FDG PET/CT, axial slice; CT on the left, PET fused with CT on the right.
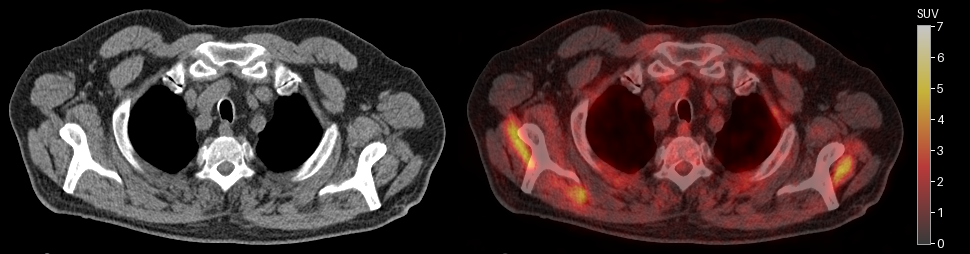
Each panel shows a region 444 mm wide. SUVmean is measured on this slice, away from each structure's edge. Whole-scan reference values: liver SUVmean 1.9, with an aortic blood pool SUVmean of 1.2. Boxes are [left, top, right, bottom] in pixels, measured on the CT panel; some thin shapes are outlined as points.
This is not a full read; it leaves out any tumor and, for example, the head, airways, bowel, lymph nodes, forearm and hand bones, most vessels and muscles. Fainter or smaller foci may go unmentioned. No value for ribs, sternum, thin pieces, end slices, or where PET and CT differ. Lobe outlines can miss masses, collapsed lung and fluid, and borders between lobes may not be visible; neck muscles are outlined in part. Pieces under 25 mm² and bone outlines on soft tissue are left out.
Level of the thoracic inlet.
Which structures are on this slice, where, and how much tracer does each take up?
Structures:
- Left upper lobe: [258, 96, 320, 169]; SUVmean about 0.6, well below the liver
- Right upper lobe: [130, 89, 197, 171]; SUVmean about 0.6, well below the liver
- Left deep back muscles: [231, 181, 266, 212]; SUVmean about 1.1
- Right deep back muscles: [181, 181, 220, 211]; SUVmean about 1.2
- Left clavicle: [242, 60, 267, 78]; SUVmean about 1.0
- Right clavicle: [188, 59, 215, 77]; SUVmean about 1.4
- Left scapula: outline 374,142 382,143 386,148 370,168 379,202 377,208 371,209 364,196 354,188 322,192 326,187 350,178 355,173 361,152; SUVmean about 1.1
- Right scapula: outline 67,123 75,123 83,130 93,159 116,174 118,180 87,170 79,177 72,192 64,189 74,153 60,135 60,129; SUVmean about 1.1
- Sternum: [196, 42, 264, 66]
- Vertebra: [196, 138, 254, 189]; SUVmean about 1.7
- Right ribs: [164, 65, 183, 92] and outline 125,102 129,104 127,138 132,147 133,160 140,168 125,157 114,135 113,116 and [199, 150, 203, 162]
- Left ribs: [276, 66, 300, 94] and outline 333,125 334,143 323,163 307,177 300,180 293,178 318,149 325,133 and [246, 149, 251, 156]
There is a focus of increased uptake at the level of the lower neck or upper chest, 16 cm right of the midline, next to the right scapula (peak SUV 5.0 in this picture), at [48, 118, 72, 167]. There is a focus of increased uptake at the level of the lower neck or upper chest, 16 cm left of the midline, next to the left scapula (peak SUV 4.8 in this picture), at [373, 155, 394, 187]. A focus of increased uptake lies in the lower neck or upper chest, right of the midline, at [107, 185, 130, 206]; peak SUV 4.5 in this picture.